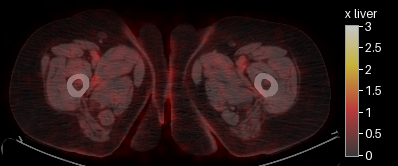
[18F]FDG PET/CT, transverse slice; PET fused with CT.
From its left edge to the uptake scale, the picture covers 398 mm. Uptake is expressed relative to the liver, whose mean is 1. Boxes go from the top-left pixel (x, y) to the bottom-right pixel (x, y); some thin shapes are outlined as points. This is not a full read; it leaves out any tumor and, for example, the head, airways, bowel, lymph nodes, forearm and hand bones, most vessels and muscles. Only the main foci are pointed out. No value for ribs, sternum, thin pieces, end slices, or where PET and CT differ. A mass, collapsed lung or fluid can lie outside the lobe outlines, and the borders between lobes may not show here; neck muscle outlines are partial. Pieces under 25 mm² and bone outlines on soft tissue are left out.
Upper thighs.
Anatomy and uptake:
Left gluteus maximus: (242, 114) to (257, 134)
Right gluteus maximus: (83, 118) to (103, 137)
Left femur: (254, 73) to (277, 97); mean uptake 0.2 times the liver's
Right femur: (67, 73) to (88, 97); mean uptake 0.4 times the liver's